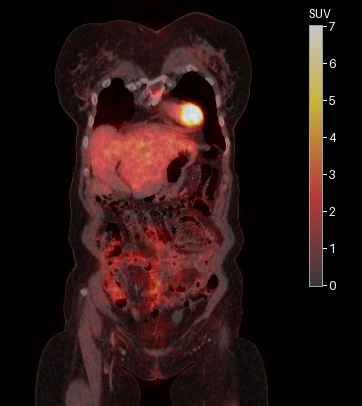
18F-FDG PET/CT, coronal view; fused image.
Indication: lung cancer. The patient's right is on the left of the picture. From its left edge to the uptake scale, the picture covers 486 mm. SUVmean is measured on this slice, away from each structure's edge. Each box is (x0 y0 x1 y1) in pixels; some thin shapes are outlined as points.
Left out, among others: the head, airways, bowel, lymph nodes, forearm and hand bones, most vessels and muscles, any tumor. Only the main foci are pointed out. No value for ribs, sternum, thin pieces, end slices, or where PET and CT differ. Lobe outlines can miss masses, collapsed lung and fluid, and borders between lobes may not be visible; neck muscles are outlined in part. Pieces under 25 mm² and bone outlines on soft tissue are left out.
The plane lies in the front part of the trunk.
Structures:
- Gallbladder: (112 191 128 198)
- Liver: (89 123 194 198); SUVmean 2.4
- Right middle lobe: (95 84 132 125); SUVmean 0.4, well below the liver
- Left upper lobe: outline 189,72 194,72 210,85 219,133 224,141 222,146 217,142 208,142 206,140 202,109 196,103 170,93 178,85 180,79; SUVmean 0.3, well below the liver
- Right upper lobe: (112 79 121 85)
- Stomach: outline 184,147 193,148 196,153 193,162 185,168 184,178 177,190 177,194 168,200 159,200 158,202 143,199 143,197 158,193 161,190 164,185 165,166 173,154; SUVmean 0.9, well below the liver
- Myocardium: (183 103 202 123); peak above SUV 7, the top of the scale
- Left ventricle: (190 109 197 118)
- Right ventricle: (163 100 189 125); SUVmean 2.7, similar to the liver
- Right external iliac or femoral artery: (110 334 113 341)
- Right iliopsoas: (87 312 100 335)
- Right ilium: (81 290 85 294)
- Sternum: (145 74 164 104)
- Right ribs: (102 79 109 86) and (92 94 97 104) and (89 115 93 125) and (84 137 87 146)
- Left ribs: (189 64 195 70) and (206 79 212 83) and (215 96 219 107) and (218 117 222 125) and (223 138 228 154)